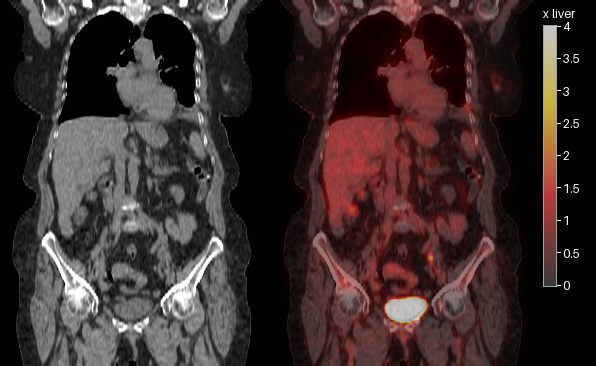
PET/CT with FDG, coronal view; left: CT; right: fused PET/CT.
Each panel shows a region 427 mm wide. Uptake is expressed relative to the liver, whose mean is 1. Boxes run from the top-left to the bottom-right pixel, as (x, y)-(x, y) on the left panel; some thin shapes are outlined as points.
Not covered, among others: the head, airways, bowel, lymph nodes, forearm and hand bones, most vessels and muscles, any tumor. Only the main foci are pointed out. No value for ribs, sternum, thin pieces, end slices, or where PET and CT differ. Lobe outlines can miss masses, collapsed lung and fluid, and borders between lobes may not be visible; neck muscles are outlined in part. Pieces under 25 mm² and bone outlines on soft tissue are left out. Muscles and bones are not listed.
The plane lies in the middle of the trunk.
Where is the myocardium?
At (144, 88)-(174, 121).
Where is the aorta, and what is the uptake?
At (127, 156)-(138, 196) and (136, 41)-(152, 52); mean uptake 0.7 times the liver's.
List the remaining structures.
Gallbladder: (79, 178)-(95, 190)
Right common iliac vein: (112, 210)-(121, 230)
Left ventricle: (145, 91)-(167, 112); mean uptake 0.8 times the liver's
Right middle lobe: (67, 63)-(113, 87)
Inferior vena cava: (110, 116)-(124, 202); mean uptake 0.8 times the liver's
Pulmonary artery: (111, 66)-(135, 74) and (142, 56)-(154, 68); mean uptake 0.8 times the liver's
Right iliac artery: (89, 250)-(103, 274) and (104, 241)-(108, 246)
Urinary bladder: (114, 300)-(152, 318); peak above 4 times the liver's mean, the top of the scale
Left iliac vein: (125, 210)-(146, 230)
Liver: (52, 116)-(114, 227) and (119, 122)-(127, 137); here 1.0 times the whole liver's mean
Left upper lobe: (145, 16)-(194, 105); mean uptake 0.2 times the liver's
Right upper lobe: (68, 13)-(131, 68); mean uptake 0.2 times the liver's
Left atrium: (120, 78)-(155, 105); mean uptake 0.8 times the liver's
Left iliac artery: outline (139, 210) (146, 213) (150, 219) (153, 219) (160, 259) (163, 263) (163, 268) (166, 269) (166, 274) (164, 269) (160, 268) (156, 256) (153, 231) (149, 230) (147, 222) (142, 218)
Right lower lobe: (59, 75)-(126, 121); mean uptake 0.3 times the liver's
Right external iliac vein: (92, 272)-(99, 281)
Stomach: (137, 122)-(168, 146); mean uptake 0.8 times the liver's
Pancreas: (152, 156)-(178, 174)
Left external iliac vein: (167, 275)-(171, 284)
Spleen: (189, 131)-(204, 159); mean uptake 0.6 times the liver's
Portal and splenic vein: (145, 156)-(151, 165)
Left lower lobe: (178, 94)-(185, 105)
There is a focus of increased uptake in the left iliac artery (peak uptake 2.6 times the liver's mean), at (158, 257)-(160, 259).